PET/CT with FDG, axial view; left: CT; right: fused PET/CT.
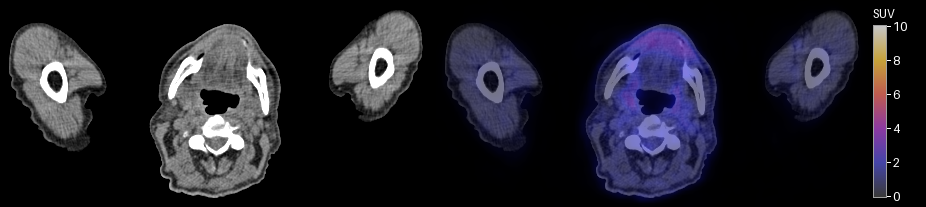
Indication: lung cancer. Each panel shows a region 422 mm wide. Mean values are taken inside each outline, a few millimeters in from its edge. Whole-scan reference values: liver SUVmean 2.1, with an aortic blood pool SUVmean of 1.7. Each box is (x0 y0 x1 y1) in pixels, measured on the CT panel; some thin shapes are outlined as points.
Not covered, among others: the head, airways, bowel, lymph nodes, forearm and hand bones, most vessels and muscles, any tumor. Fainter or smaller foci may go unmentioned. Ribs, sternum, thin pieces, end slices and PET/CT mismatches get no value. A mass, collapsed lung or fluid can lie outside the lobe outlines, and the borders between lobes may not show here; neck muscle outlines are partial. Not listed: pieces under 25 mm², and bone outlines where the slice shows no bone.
Level of the upper cervical spine.
Left humerus (369 47 393 88): mean SUV 0.5. Right humerus, (40 61 67 103), mean SUV 0.4. The cervical vertebrae (parts of two levels) are at (208 115 224 125) and outline 206,123 212,134 217,134 224,129 226,123 231,127 237,127 232,129 231,133 242,138 242,146 237,148 229,143 222,153 212,153 208,147 216,152 228,142 229,137 220,134 206,136 201,128 and (189 135 204 148) and (195 144 205 151).
There is a focus of increased uptake at the level of the upper neck, over 4 cm in front of the spine, near the midline (SUV up to 3.1 here), at (213 39 219 44).